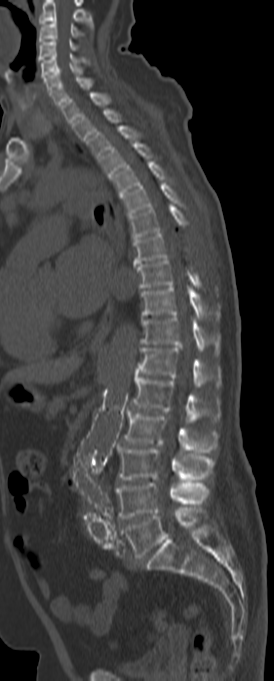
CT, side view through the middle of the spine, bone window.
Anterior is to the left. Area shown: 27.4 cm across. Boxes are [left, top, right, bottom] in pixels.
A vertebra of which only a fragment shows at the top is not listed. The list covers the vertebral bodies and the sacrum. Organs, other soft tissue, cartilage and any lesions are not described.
Vertebral bodies, top to bottom:
- C2: [39, 0, 56, 23] (cut by the top edge)
- C3: [40, 24, 58, 38]
- C4: [40, 42, 56, 56]
- C5: [42, 60, 56, 74]
- C6: [45, 75, 58, 86]
- C7: [52, 89, 66, 102]
- T1: [62, 103, 78, 120]
- T2: [73, 119, 94, 137]
- T3: [89, 135, 108, 154]
- T4: [99, 151, 123, 174]
- T5: [114, 170, 136, 191]
- T6: [124, 190, 147, 213]
- T7: [132, 212, 158, 236]
- T8: [137, 237, 165, 260]
- T9: [141, 262, 172, 287]
- T10: [143, 291, 175, 314]
- T11: [145, 318, 178, 341]
- T12: [140, 348, 177, 374]
- L1: [136, 378, 173, 408]
- L2: [127, 414, 165, 443]
- L3: [121, 450, 156, 479]
- L4: [119, 483, 156, 517]
- L5: [125, 517, 163, 555]
- Sacrum and coccyx: [145, 528, 243, 659]